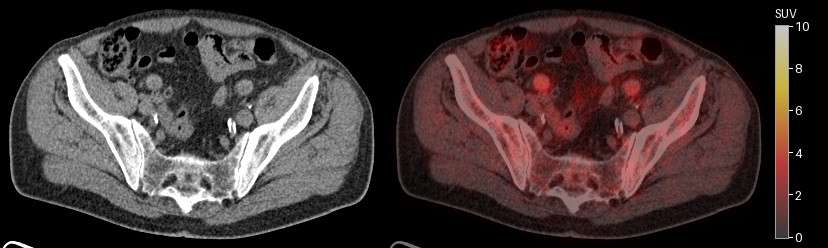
18F-FDG PET/CT, transverse slice; left: CT; right: fused PET/CT.
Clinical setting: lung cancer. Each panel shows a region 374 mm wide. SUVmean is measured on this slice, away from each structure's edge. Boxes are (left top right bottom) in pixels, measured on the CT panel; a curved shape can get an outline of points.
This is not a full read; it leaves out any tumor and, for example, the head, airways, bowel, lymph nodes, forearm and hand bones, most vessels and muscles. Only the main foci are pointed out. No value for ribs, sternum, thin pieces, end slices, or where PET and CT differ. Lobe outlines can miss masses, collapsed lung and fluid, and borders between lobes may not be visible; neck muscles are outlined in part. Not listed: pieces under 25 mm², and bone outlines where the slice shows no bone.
Pelvic level.
Right iliac artery: (139 95 147 101). Left iliac vein at (237 110 252 126). Right iliac vein: (139 101 152 114). Left deep back muscles, (197 204 219 220), SUVmean 0.7. Right deep back muscles (148 196 178 215): SUVmean 0.6. Left gluteus maximus, (233 170 343 218), SUVmean 0.8. Right gluteus maximus, outline 45,156 78,162 127,185 143,205 143,211 131,211 89,189 48,177 40,164, SUVmean 0.8. Left gluteus medius outline 342,88 352,93 358,111 355,141 349,157 330,166 291,169 271,175 271,168 280,159 330,126: SUVmean 1.0. Right gluteus medius, (28 79 113 166), SUVmean 1.1. The left gluteus minimus is at outline 327,81 336,82 341,90 330,108 326,123 303,143 285,149 285,142 306,127 316,114 319,88, SUVmean 1.1. Right gluteus minimus outline 53,65 61,73 67,100 98,130 101,140 91,137 68,120 57,107 48,78: SUVmean 1.0. Left iliopsoas (254 62 315 123): SUVmean 1.1. The right iliopsoas is at (79 61 136 114), SUVmean 1.2. Left ilium, outline 313,76 318,79 318,86 309,120 279,145 246,194 240,197 237,194 237,175 251,133 260,125 281,118 296,101 305,82, SUVmean 1.8. Right ilium outline 62,55 69,56 75,64 87,92 100,108 110,115 122,116 132,124 133,137 141,155 138,180 133,186 125,178 102,131 71,103 67,78 59,63: SUVmean 1.9. Sacrum, (134 125 246 212), SUVmean 1.5.